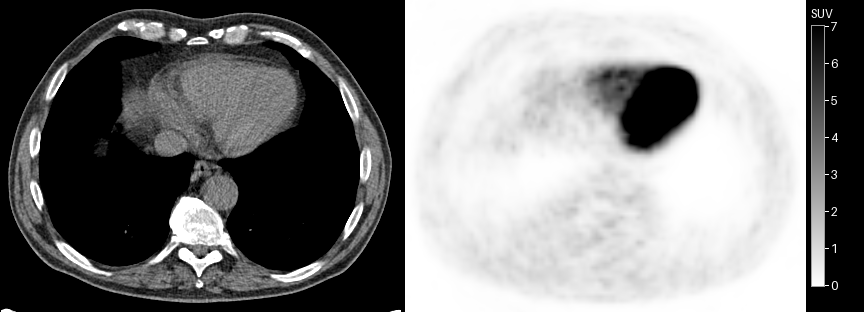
PET/CT with FDG, axial view; CT on the left, PET in inverted gray scale on the right.
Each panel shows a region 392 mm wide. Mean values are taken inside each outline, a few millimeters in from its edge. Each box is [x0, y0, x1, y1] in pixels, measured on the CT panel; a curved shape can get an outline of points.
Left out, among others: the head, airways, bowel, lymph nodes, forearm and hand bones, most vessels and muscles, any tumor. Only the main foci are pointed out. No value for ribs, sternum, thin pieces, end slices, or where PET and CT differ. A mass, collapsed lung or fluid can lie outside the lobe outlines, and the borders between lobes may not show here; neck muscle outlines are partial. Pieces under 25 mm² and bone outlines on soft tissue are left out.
Thoracic level.
Left lower lobe, [223, 123, 359, 268], SUVmean 0.2. The right lower lobe is at [40, 61, 193, 265], SUVmean 0.4. Right middle lobe, [69, 37, 158, 73], SUVmean 0.4. Left upper lobe outline 269,43 290,47 318,67 341,95 350,123 300,123 306,103 302,75 281,50: SUVmean 0.4. Myocardium [211, 67, 298, 154]: above SUV 7, the top of the scale. The right atrium is at [152, 94, 195, 134], SUVmean 1.0. Left ventricle, [237, 75, 290, 131], above SUV 7, the top of the scale. Right ventricle [176, 55, 264, 120]: SUVmean 4.2. Aorta [202, 174, 238, 210]: SUVmean 0.9. The inferior vena cava is at [154, 131, 185, 156], SUVmean 0.5. Left deep back muscles [205, 265, 258, 288]: SUVmean 0.9. Right deep back muscles [142, 261, 193, 285]: SUVmean 0.8. The vertebrae (parts of three levels) are at [172, 199, 223, 245] and [181, 249, 189, 253] and outline 180,251 184,254 191,254 198,260 215,254 220,254 222,258 220,261 206,265 197,275 193,266 178,256 and [197, 280, 202, 287], SUVmean 0.9. The right ribs are at [46, 64, 65, 99] and [29, 129, 39, 157] and [31, 181, 42, 210] and [149, 236, 179, 264] and outline 57,243 64,243 78,252 95,269 111,274 97,273 82,267 69,259 60,250. The left ribs are at [298, 47, 310, 57] and [340, 83, 358, 120] and [360, 151, 370, 180] and [343, 206, 361, 239] and [221, 235, 236, 256] and [271, 263, 319, 280].